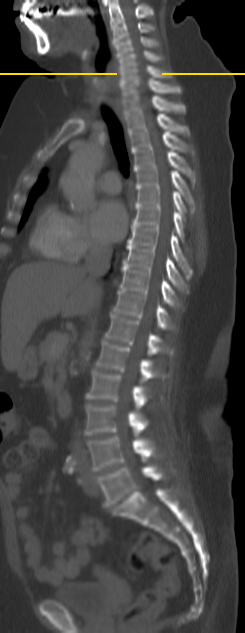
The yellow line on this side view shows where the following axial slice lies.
The line crosses the C6 vertebral body.
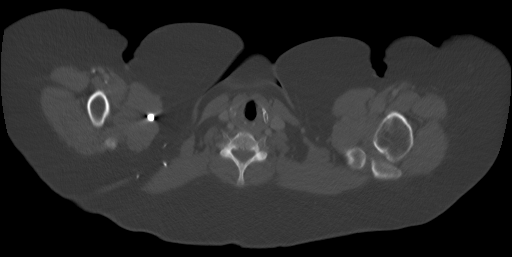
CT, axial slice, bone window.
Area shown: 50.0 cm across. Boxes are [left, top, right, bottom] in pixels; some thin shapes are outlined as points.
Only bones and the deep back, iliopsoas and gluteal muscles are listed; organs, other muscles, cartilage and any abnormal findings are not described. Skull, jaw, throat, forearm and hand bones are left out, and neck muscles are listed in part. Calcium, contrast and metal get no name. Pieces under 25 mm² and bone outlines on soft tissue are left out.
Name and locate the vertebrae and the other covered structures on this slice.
[{"structure": "C6 vertebra", "location": "outline 240,132 250,133 257,141 259,154 267,155 245,167 242,185 237,183 240,175 237,164 230,157 223,157 218,146 225,146 229,141 223,135 233,138"}, {"structure": "left clavicle", "location": "[343, 148, 365, 167]"}, {"structure": "left humerus", "location": "[373, 111, 412, 162]"}, {"structure": "right humerus", "location": "[87, 89, 109, 127]"}, {"structure": "left scapula", "location": "[371, 156, 399, 178]"}, {"structure": "right scapula", "location": "[104, 139, 115, 147]"}, {"structure": "left deep back muscles (part)", "location": "[248, 163, 271, 182]"}, {"structure": "right deep back muscles (part)", "location": "[211, 158, 234, 178]"}]